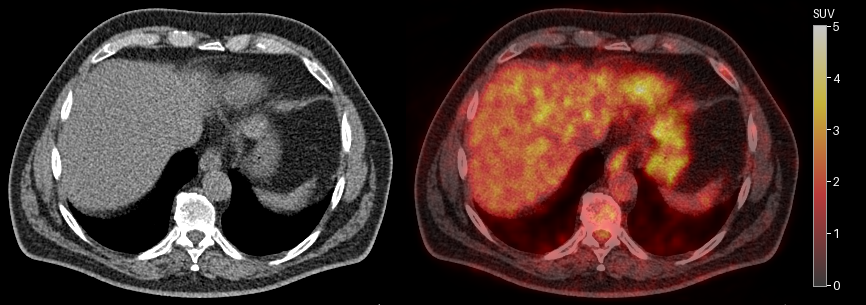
[18F]FDG PET/CT, axial slice; left: CT; right: fused PET/CT.
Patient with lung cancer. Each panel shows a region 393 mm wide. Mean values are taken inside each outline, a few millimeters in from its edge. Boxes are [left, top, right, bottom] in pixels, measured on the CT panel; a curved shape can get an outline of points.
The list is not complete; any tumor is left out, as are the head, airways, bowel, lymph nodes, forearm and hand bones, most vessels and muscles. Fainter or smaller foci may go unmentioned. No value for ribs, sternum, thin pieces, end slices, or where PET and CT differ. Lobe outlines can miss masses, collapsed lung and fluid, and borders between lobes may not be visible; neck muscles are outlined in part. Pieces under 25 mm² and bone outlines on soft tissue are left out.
Lower chest and upper abdomen.
[{"structure": "liver", "location": "[60, 59, 208, 212] and [246, 122, 265, 135]", "uptake": "SUVmean 2.3"}, {"structure": "left lower lobe", "location": "[223, 171, 328, 255]", "uptake": "SUVmean 0.7, well below the liver"}, {"structure": "right lower lobe", "location": "outline 186,149 191,149 196,156 196,172 174,193 165,235 148,249 136,253 110,249 92,238 72,212 72,208 95,219 131,213 154,193 172,160", "uptake": "SUVmean 0.5, well below the liver"}, {"structure": "spleen", "location": "[257, 180, 313, 209]", "uptake": "SUVmean 1.5, below the liver"}, {"structure": "stomach", "location": "[244, 133, 279, 178]", "uptake": "SUVmean 2.9, above the liver"}, {"structure": "right ventricle", "location": "[214, 74, 269, 107]"}, {"structure": "aorta", "location": "[203, 171, 231, 201]", "uptake": "SUVmean 1.5, below the liver"}, {"structure": "inferior vena cava", "location": "[172, 123, 202, 148]", "uptake": "SUVmean 1.7, below the liver"}, {"structure": "left deep back muscles", "location": "[200, 251, 248, 276]", "uptake": "SUVmean 0.8"}, {"structure": "right deep back muscles", "location": "[141, 250, 189, 273]", "uptake": "SUVmean 0.9"}, {"structure": "sternum", "location": "[200, 40, 223, 49]"}, {"structure": "vertebrae (parts of two levels)", "location": "[175, 193, 214, 245] and [187, 245, 206, 261]", "uptake": "SUVmean 1.9"}, {"structure": "right ribs", "location": "[92, 45, 114, 62] and [61, 94, 71, 121] and [52, 149, 60, 179] and [61, 206, 89, 242] and outline 174,228 178,230 178,235 163,253 148,258 140,258 142,254 164,241"}, {"structure": "left ribs", "location": "[307, 63, 333, 90] and [341, 116, 350, 152] and [332, 179, 343, 209] and [213, 229, 241, 258] and outline 315,233 317,233 316,238 302,252 277,264 269,264 275,260 283,259 289,251"}]